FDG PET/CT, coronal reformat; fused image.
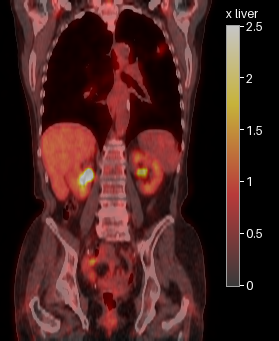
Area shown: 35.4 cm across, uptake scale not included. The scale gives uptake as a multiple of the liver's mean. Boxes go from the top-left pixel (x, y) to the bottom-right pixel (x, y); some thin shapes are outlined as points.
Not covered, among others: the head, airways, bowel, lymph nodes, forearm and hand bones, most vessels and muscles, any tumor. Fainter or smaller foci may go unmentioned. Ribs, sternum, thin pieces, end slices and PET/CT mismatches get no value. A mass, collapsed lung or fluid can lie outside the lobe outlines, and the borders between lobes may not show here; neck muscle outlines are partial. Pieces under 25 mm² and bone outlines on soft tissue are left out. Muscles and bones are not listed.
The plane lies in the middle of the trunk.
Anatomy and uptake:
Right adrenal gland: (90, 150) to (94, 155)
Left kidney: (129, 153) to (162, 193); mean uptake 1.0 times the liver's
Right kidney: (66, 166) to (90, 199) and (84, 163) to (92, 168); mean uptake 1.1 times the liver's
Liver: (42, 122) to (95, 199); here 1.0 times the whole liver's mean
Left lower lobe: (126, 81) to (181, 143); mean uptake 0.2 times the liver's
Right lower lobe: outline (109, 66) (112, 66) (111, 87) (105, 96) (100, 96) (96, 100) (101, 106) (106, 106) (109, 116) (109, 127) (100, 149) (100, 141) (97, 140) (94, 131) (87, 127) (86, 124) (82, 124) (81, 121) (53, 121) (52, 124) (48, 124) (42, 130) (44, 97) (47, 94) (76, 94) (80, 88) (86, 88) (86, 90) (82, 91) (82, 96) (90, 97) (91, 94) (96, 94) (102, 87) (105, 80) (105, 69) (108, 69); mean uptake 0.2 times the liver's
Right middle lobe: (69, 91) to (76, 93)
Left upper lobe: (116, 9) to (177, 83); mean uptake 0.1 times the liver's
Right upper lobe: (44, 13) to (112, 96); mean uptake 0.1 times the liver's
Spleen: (138, 128) to (177, 174); mean uptake 0.7 times the liver's
Left atrium: (110, 94) to (118, 99)
Aorta: (116, 97) to (129, 137) and (116, 44) to (129, 65); mean uptake 0.6 times the liver's
Pulmonary artery: (127, 66) to (142, 83)
Increased uptake in or close to the left kidney lies at (138, 169) to (145, 174); peak uptake 2.1 times the liver's mean. On PET there is increased uptake at (79, 169) to (93, 184), in or next to the right kidney (peak above 2.5 times the liver's mean, the top of the scale).